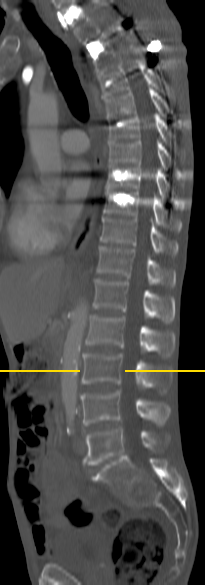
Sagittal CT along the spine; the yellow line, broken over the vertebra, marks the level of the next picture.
Level: L3.
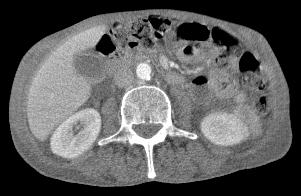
CT, axial slice, soft-tissue window.
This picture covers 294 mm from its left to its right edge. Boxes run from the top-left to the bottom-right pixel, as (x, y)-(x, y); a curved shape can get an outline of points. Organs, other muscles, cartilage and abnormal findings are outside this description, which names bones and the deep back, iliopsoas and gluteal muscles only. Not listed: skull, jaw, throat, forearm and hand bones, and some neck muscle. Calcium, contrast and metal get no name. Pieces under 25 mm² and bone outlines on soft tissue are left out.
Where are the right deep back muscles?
At (85, 147)-(145, 182).
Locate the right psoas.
At (101, 98)-(115, 131).
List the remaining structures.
L3 vertebra: outline (139, 86) (161, 89) (169, 100) (170, 124) (195, 134) (195, 137) (167, 134) (163, 141) (156, 142) (152, 146) (152, 177) (148, 176) (148, 158) (143, 145) (127, 139) (99, 144) (102, 138) (110, 137) (121, 128) (122, 98)
Left psoas: (173, 89)-(190, 125)
Left deep back muscles: (157, 140)-(217, 180)